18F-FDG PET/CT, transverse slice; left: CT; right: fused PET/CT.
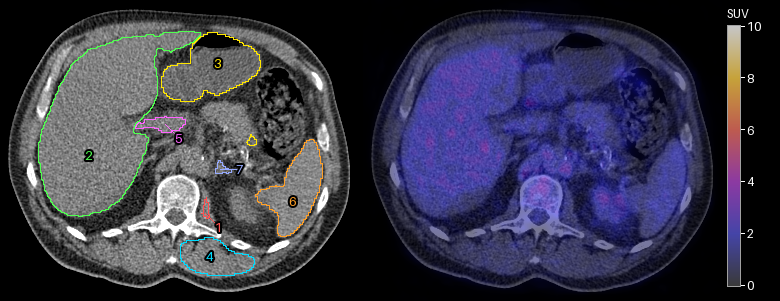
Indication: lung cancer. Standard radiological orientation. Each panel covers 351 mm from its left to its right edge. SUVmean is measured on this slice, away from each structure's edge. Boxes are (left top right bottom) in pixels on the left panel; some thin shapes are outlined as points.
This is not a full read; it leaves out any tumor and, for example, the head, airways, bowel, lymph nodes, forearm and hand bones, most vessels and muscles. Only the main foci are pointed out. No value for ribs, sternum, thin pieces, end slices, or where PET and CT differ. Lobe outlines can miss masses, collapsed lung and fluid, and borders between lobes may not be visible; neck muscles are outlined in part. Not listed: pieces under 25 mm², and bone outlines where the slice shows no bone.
The slice passes through the abdomen.
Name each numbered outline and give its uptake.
1: left psoas
2: liver, SUVmean 2.0
3: stomach, SUVmean 1.0
4: left deep back muscles, SUVmean 0.8
5: portal and splenic vein, SUVmean 1.7
6: spleen, SUVmean 1.6
7: left adrenal gland
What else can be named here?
Right adrenal gland: (138 153 156 173)
Left kidney: (229 186 257 222); SUVmean 2.2
Pancreas: (200 100 251 141); SUVmean 1.7
Aorta: (180 148 205 173); SUVmean 2.0
Inferior vena cava: (155 140 166 144)
Right deep back muscles: (93 234 166 270); SUVmean 0.9
Right psoas: (146 197 151 213)
Vertebra: outline 178,174 196,182 199,189 194,219 217,231 219,236 195,235 180,229 174,235 169,227 156,233 146,227 129,229 130,225 151,220 157,215 158,186 167,177; SUVmean 2.1
Right ribs: (38 110 45 116) and (27 162 36 184) and (67 226 83 239) and (103 230 120 236)
Left ribs: (318 130 328 150) and (318 188 326 210) and (269 240 288 252) and (232 240 249 249)